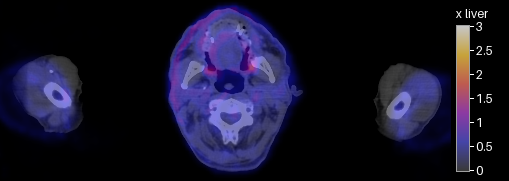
[18F]FDG PET/CT, axial slice; fused image.
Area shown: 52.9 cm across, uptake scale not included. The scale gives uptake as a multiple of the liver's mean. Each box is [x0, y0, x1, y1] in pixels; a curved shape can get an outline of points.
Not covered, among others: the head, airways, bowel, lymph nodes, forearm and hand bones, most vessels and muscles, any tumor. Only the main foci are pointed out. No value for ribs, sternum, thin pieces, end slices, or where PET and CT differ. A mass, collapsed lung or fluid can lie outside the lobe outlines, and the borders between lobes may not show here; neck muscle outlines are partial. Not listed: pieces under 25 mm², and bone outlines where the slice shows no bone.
Level of the upper cervical spine.
The left humerus is at [387, 92, 410, 118], mean uptake 0.5 times the liver's. Right humerus [44, 82, 70, 107]: mean uptake 0.6 times the liver's. The cervical vertebra is at [209, 99, 252, 143], mean uptake 0.6 times the liver's.